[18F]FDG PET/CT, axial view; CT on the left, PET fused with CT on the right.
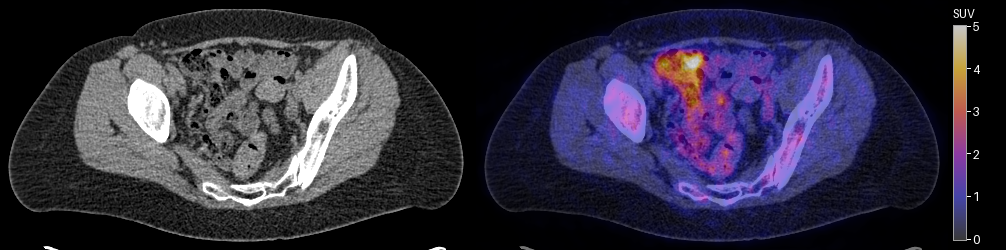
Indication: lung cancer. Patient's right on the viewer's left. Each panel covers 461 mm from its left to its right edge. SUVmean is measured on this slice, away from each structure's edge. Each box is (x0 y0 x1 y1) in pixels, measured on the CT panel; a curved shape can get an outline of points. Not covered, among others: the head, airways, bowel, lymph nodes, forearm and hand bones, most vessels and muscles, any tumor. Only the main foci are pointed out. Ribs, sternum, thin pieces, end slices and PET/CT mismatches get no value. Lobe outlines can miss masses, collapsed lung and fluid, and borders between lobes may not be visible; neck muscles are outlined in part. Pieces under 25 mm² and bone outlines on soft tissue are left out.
Pelvis.
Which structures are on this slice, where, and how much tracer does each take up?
Left external iliac artery: (294 70 301 80). Right external iliac or femoral artery: (167 63 177 72). Left external iliac vein at (290 79 300 109). Right external iliac or femoral vein: (173 72 186 94). Left gluteus maximus, outline 373,149 378,150 378,155 372,165 318,194 308,194 322,175, SUVmean about 0.6. Right gluteus maximus outline 79,133 99,146 116,147 163,164 200,190 209,200 209,205 199,205 152,180 93,165 82,155: SUVmean about 0.6. Left gluteus medius outline 375,61 383,64 394,83 397,100 389,129 381,137 358,146 328,165 328,153 339,133 370,105: SUVmean about 0.8. Right gluteus medius (76 76 120 146): SUVmean about 0.7. The left gluteus minimus is at (342 55 374 122), SUVmean about 0.8. The right gluteus minimus is at (107 86 143 135), SUVmean about 0.7. Left iliopsoas, (299 44 347 108), SUVmean about 0.8. Right iliopsoas, (128 53 172 92), SUVmean about 0.8. The left ilium is at outline 350,55 355,58 354,100 330,135 317,172 309,185 302,188 294,156 304,148 311,119 335,88 342,64, SUVmean about 1.4. Right ilium and acetabulum (128 79 169 142): SUVmean about 1.7. Sacrum outline 293,159 297,163 297,185 288,186 283,195 271,195 252,205 244,205 230,197 216,199 202,189 202,184 212,183 233,195 236,190 231,186 236,184 275,183 288,171: SUVmean about 1.1.
Further areas of uptake in the abdomen or pelvis: (206 55 225 71); peak over SUV 5, where the scale ends.